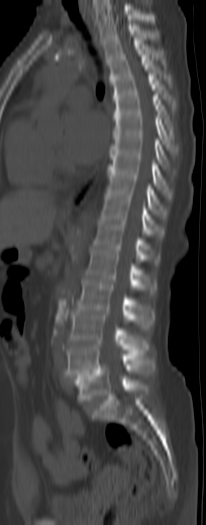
CT, side view through the middle of the spine, bone window.
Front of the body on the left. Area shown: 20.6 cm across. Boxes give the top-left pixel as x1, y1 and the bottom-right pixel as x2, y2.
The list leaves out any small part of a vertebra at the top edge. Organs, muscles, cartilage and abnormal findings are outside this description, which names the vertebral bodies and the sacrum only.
[{"structure": "T1", "location": "x1=95 y1=5 x2=110 y2=19"}, {"structure": "T2", "location": "x1=99 y1=23 x2=116 y2=39"}, {"structure": "T3", "location": "x1=105 y1=40 x2=121 y2=54"}, {"structure": "T4", "location": "x1=110 y1=60 x2=129 y2=74"}, {"structure": "T5", "location": "x1=114 y1=80 x2=135 y2=94"}, {"structure": "T6", "location": "x1=116 y1=100 x2=139 y2=114"}, {"structure": "T7", "location": "x1=116 y1=115 x2=141 y2=134"}, {"structure": "T8", "location": "x1=115 y1=135 x2=141 y2=154"}, {"structure": "T9", "location": "x1=111 y1=155 x2=139 y2=174"}, {"structure": "T10", "location": "x1=108 y1=175 x2=135 y2=194"}, {"structure": "T11", "location": "x1=102 y1=195 x2=129 y2=219"}, {"structure": "T12", "location": "x1=96 y1=225 x2=123 y2=249"}, {"structure": "L1", "location": "x1=88 y1=250 x2=117 y2=279"}, {"structure": "L2", "location": "x1=78 y1=280 x2=110 y2=309"}, {"structure": "L3", "location": "x1=71 y1=315 x2=103 y2=339"}, {"structure": "L4", "location": "x1=68 y1=345 x2=98 y2=374"}, {"structure": "L5", "location": "x1=77 y1=370 x2=110 y2=399"}, {"structure": "sacrum and coccyx", "location": "x1=92 y1=395 x2=175 y2=499"}]